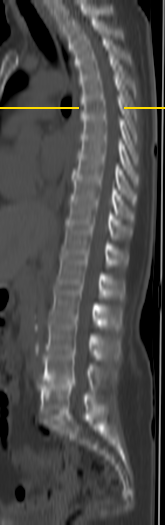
Sagittal CT along the spine; the yellow line, broken over the vertebra, marks the level of the next picture.
The line crosses the T6 vertebral body.
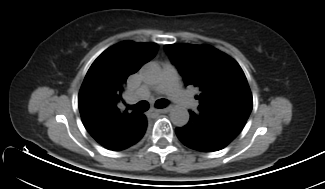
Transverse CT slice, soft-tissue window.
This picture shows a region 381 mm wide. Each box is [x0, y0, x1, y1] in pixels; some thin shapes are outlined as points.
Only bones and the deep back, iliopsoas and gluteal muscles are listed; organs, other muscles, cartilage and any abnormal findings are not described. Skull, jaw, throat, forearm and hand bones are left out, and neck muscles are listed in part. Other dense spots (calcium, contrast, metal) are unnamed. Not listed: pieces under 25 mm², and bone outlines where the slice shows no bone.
Anatomy:
- Part of T5: [160, 156, 164, 162]
- T6: [152, 118, 172, 142] and [143, 146, 176, 155]
- Left rib 3: [239, 62, 249, 79]
- Left rib 4: [253, 95, 256, 111]
- Left rib 5: [241, 123, 250, 137]
- Left rib 6: [206, 149, 227, 157]
- Right rib 3: [83, 49, 102, 73]
- Right rib 4: [73, 95, 77, 112]
- Right rib 5: [77, 120, 86, 137]
- Right rib 6: [98, 147, 123, 157]
- Sternum: [154, 35, 175, 44]
- Left scapula: [224, 127, 266, 162]
- Right scapula: [56, 115, 93, 155]
- Left paraspinal muscles: [166, 154, 190, 167]
- Right paraspinal muscles: [134, 153, 159, 166]